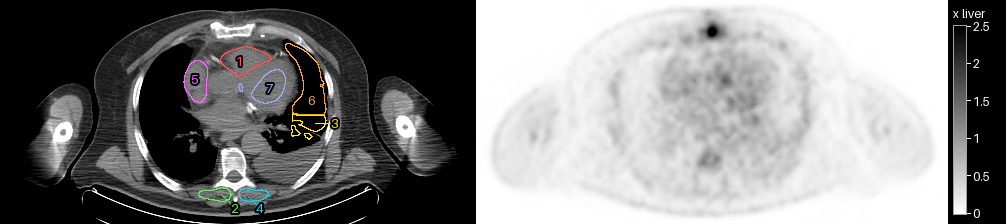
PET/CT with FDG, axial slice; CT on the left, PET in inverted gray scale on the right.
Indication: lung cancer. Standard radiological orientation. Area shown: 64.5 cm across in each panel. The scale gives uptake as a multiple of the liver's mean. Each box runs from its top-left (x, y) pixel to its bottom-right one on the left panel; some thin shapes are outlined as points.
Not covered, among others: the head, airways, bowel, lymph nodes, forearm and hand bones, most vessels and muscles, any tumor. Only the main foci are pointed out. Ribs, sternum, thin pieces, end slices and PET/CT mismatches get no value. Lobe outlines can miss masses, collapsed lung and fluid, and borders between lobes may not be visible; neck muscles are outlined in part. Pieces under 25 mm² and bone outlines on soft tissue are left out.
The slice passes through the chest.
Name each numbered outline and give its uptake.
1: right ventricle, mean uptake 0.7 times the liver's
2: right deep back muscles, mean uptake 0.5 times the liver's
3: left lower lobe
4: left deep back muscles, mean uptake 0.5 times the liver's
5: right atrium, mean uptake 0.7 times the liver's
6: left upper lobe, mean uptake 0.3 times the liver's
7: left ventricle, mean uptake 0.9 times the liver's
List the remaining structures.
Right lower lobe: (146, 120) to (216, 181); mean uptake 0.3 times the liver's
Right middle lobe: (138, 45) to (192, 135); mean uptake 0.3 times the liver's
Myocardium: (239, 60) to (295, 112); mean uptake 1.0 times the liver's
Left atrium: (206, 99) to (246, 130); mean uptake 0.7 times the liver's
Aorta: (241, 131) to (265, 154) and (207, 74) to (228, 93); mean uptake 0.8 times the liver's
Left humerus: (396, 116) to (414, 136); mean uptake 0.3 times the liver's
Right humerus: (53, 122) to (72, 142); mean uptake 0.4 times the liver's
Sternum: (220, 25) to (251, 38)
Vertebra: (222, 148) to (245, 175) and (214, 177) to (254, 190); mean uptake 1.0 times the liver's
Right ribs: (133, 76) to (142, 107) and (135, 130) to (147, 159) and (154, 173) to (180, 189)
Left ribs: (303, 45) to (312, 52) and (325, 72) to (332, 96) and (326, 117) to (334, 142) and outline (321, 158) (322, 160) (315, 172) (301, 185) (293, 188) (294, 184)
Focal uptake at the edge of the sternum, at (231, 23) to (241, 38): peak above 2.5 times the liver's mean, the top of the scale.